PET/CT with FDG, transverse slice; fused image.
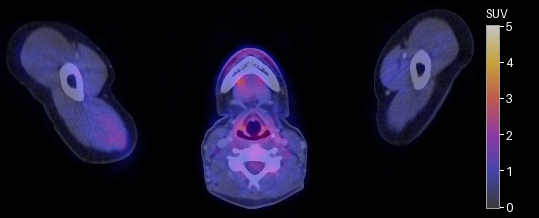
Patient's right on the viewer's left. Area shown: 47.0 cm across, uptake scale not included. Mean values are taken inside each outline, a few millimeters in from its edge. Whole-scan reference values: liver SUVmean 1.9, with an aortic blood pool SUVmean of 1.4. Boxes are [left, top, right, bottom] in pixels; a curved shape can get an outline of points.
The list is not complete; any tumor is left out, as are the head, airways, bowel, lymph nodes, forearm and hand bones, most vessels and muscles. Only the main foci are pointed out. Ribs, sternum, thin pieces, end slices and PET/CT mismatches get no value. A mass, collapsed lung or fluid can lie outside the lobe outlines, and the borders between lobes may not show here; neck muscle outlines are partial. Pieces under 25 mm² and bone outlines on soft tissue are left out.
Level of the middle cervical spine.
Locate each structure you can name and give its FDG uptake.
Anatomy and uptake:
Left humerus: [410, 50, 430, 89]; SUVmean 0.5
Right humerus: [60, 63, 83, 101]; SUVmean 0.7
Cervical vertebra: [228, 148, 280, 184]